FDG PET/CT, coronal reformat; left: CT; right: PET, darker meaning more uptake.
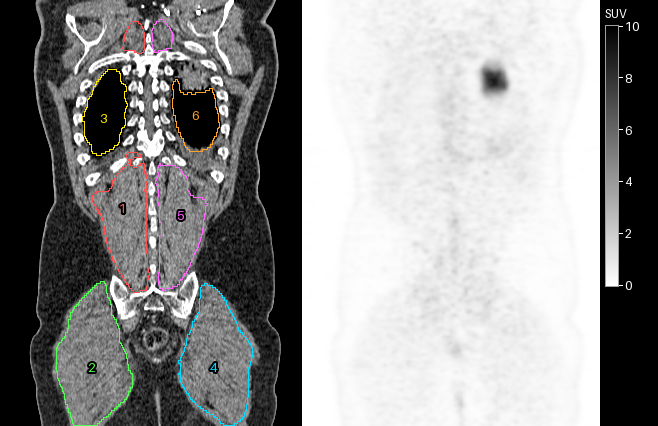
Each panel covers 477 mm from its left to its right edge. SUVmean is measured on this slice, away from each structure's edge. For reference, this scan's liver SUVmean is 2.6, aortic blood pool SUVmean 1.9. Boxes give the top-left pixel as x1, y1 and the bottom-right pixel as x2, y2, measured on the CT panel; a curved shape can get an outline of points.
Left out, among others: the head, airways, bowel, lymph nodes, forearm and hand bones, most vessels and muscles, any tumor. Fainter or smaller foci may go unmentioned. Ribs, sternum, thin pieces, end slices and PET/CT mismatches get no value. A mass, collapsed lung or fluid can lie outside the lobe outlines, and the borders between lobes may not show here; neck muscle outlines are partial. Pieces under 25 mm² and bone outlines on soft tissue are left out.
The plane lies in the back part of the trunk.
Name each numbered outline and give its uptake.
1: right deep back muscles, SUVmean about 0.7
2: right gluteus maximus, SUVmean about 0.5
3: right lower lobe, SUVmean about 0.6, well below the liver
4: left gluteus maximus, SUVmean about 0.6
5: left deep back muscles, SUVmean about 0.7
6: left lower lobe, SUVmean about 0.8, well below the liver
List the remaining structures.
Left ilium: x1=180 y1=272 x2=196 y2=314; SUVmean about 1.0
Right ilium: x1=110 y1=276 x2=127 y2=309; SUVmean about 1.0
Sacrum: outline 149,280 153,280 153,286 162,293 177,293 175,296 178,300 182,300 182,311 185,316 173,314 167,300 152,290 146,297 153,300 158,298 163,306 163,311 160,309 144,309 147,298 143,297 136,302 133,314 127,318 121,318 123,302 131,296 131,293 146,293 151,286; SUVmean about 1.0
Left scapula: outline 228,0 232,0 232,3 224,22 217,32 216,42 219,50 227,58 230,72 228,72 216,48 215,39 211,35 210,37 207,35 206,37 197,37 191,29 192,26 197,34 203,34 204,36 206,32 207,34 212,30 214,32 222,22 223,11
Right scapula: outline 67,15 72,17 78,35 85,41 97,38 103,28 98,42 89,47 82,58 83,61 80,60 75,70 76,64 84,53 84,45 81,39 71,31 66,20
Vertebrae (parts of 15 levels): x1=145 y1=21 x2=147 y2=29 and x1=145 y1=34 x2=149 y2=42 and x1=145 y1=45 x2=152 y2=55 and x1=127 y1=51 x2=167 y2=67 and x1=131 y1=68 x2=144 y2=76 and x1=149 y1=68 x2=163 y2=78 and x1=152 y1=79 x2=158 y2=93 and x1=137 y1=81 x2=142 y2=93 and x1=153 y1=99 x2=157 y2=110 and x1=138 y1=101 x2=143 y2=110 and x1=154 y1=116 x2=159 y2=127 and x1=137 y1=118 x2=143 y2=136 and x1=136 y1=129 x2=163 y2=157 and x1=162 y1=158 x2=169 y2=164 and x1=133 y1=160 x2=138 y2=166 and x1=149 y1=163 x2=154 y2=174 and x1=147 y1=182 x2=154 y2=194 and x1=148 y1=199 x2=155 y2=213 and x1=150 y1=218 x2=155 y2=230 and x1=150 y1=236 x2=154 y2=245 and x1=150 y1=265 x2=154 y2=273; SUVmean about 1.2
Right ribs: outline 119,53 125,54 125,59 106,63 90,72 89,69 98,60 and x1=122 y1=66 x2=130 y2=74 and x1=81 y1=81 x2=90 y2=91 and x1=128 y1=81 x2=135 y2=91 and x1=77 y1=98 x2=85 y2=106 and x1=130 y1=98 x2=136 y2=106 and x1=74 y1=114 x2=81 y2=125 and x1=128 y1=114 x2=136 y2=125 and x1=74 y1=133 x2=83 y2=145 and x1=123 y1=137 x2=132 y2=145 and x1=78 y1=154 x2=89 y2=164 and x1=109 y1=158 x2=124 y2=172 and x1=86 y1=173 x2=100 y2=183
Left ribs: x1=186 y1=43 x2=203 y2=52 and x1=169 y1=53 x2=188 y2=59 and x1=200 y1=60 x2=214 y2=70 and x1=164 y1=66 x2=171 y2=74 and x1=211 y1=77 x2=221 y2=85 and x1=159 y1=81 x2=168 y2=91 and x1=217 y1=92 x2=226 y2=100 and x1=159 y1=98 x2=166 y2=106 and x1=219 y1=107 x2=226 y2=117 and x1=160 y1=114 x2=168 y2=123 and x1=220 y1=124 x2=227 y2=136 and x1=166 y1=131 x2=175 y2=140 and x1=218 y1=148 x2=226 y2=159 and x1=173 y1=156 x2=185 y2=164 and x1=211 y1=171 x2=221 y2=181
There is a focus of increased uptake in the chest, left of the midline, next to the left lower lobe (peak SUV 9.0 in this picture), at x1=180 y1=66 x2=205 y2=93.